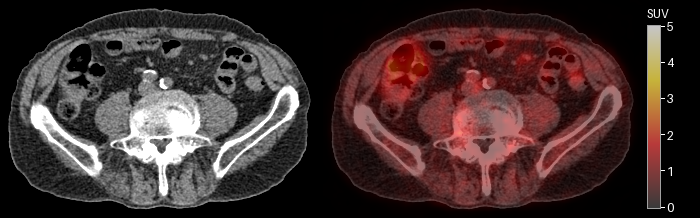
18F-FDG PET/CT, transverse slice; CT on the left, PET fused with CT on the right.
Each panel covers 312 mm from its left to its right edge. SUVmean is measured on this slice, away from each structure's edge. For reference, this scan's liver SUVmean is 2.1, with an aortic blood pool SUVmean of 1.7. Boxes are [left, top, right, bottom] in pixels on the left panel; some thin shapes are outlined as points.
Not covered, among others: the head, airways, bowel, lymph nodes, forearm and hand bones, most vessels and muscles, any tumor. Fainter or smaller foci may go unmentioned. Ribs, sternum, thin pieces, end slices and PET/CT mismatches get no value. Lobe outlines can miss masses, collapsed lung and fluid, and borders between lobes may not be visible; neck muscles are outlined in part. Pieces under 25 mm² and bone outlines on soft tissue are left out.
Lower abdomen, at the iliac crests.
Anatomy and uptake:
Left common iliac artery: [160, 77, 173, 89]
Right common iliac artery: [142, 70, 156, 81]
Right common iliac vein: [138, 84, 153, 95]
Left paraspinal muscles: [169, 164, 211, 203]; mean SUV 0.7
Right paraspinal muscles: [105, 162, 156, 201]; mean SUV 0.8
Left gluteus medius: outline 283,125 287,127 284,136 267,155 244,169 232,170 232,165 243,154; mean SUV 0.5
Right gluteus medius: outline 45,140 70,156 80,168 80,172 72,172 55,160
Left psoas muscle: [200, 93, 234, 133]; mean SUV 1.0
Right psoas muscle: [95, 93, 128, 135]; mean SUV 1.0
Left iliac bone: outline 286,84 298,94 298,106 290,118 240,153 224,175 217,178 212,165 223,145 244,136 262,122 271,112 280,88; mean SUV 0.8
Right iliac bone: outline 35,102 45,105 61,130 81,144 96,148 97,160 101,162 101,170 96,176 86,172 31,123 29,116; mean SUV 0.8
Vertebrae (parts of two levels): outline 140,110 176,113 191,127 197,119 194,132 210,140 210,144 195,147 184,155 172,152 168,156 165,193 160,192 158,165 153,152 148,150 137,156 111,146 114,140 124,139 131,133 131,117 and [143, 153, 153, 161] and [169, 153, 181, 161]; mean SUV 1.2